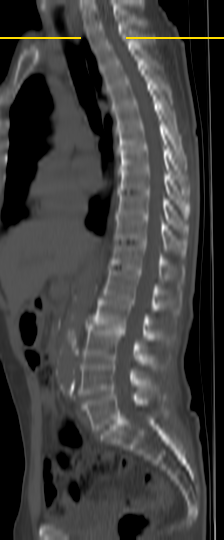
Sagittal CT along the spine; the yellow line, broken over the vertebra, marks the level of the next picture.
The slice is at T2.
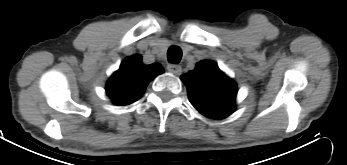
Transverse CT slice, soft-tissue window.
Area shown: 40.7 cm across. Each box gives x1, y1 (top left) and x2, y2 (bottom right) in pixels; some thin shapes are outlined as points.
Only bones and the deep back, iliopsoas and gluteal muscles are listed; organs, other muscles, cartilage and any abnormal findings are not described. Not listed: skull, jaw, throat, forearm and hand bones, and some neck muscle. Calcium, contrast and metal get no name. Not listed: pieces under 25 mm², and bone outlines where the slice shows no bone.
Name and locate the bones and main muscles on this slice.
The T2 vertebra is at x1=153 y1=73 x2=180 y2=93 and outline 149,97 151,101 152,99 158,99 163,103 170,101 180,103 168,111 162,131 159,130 161,123 159,110 149,100. Part of T3 at x1=179 y1=105 x2=192 y2=119 and x1=137 y1=103 x2=149 y2=112 and x1=150 y1=95 x2=157 y2=100 and x1=173 y1=98 x2=179 y2=102. Left 1st rib at x1=218 y1=61 x2=233 y2=77. Left 2nd rib at x1=237 y1=88 x2=246 y2=102. Left 3rd rib at x1=182 y1=96 x2=205 y2=120 and x1=221 y1=109 x2=243 y2=123. Right 1st rib: x1=107 y1=61 x2=118 y2=75. Right 2nd rib: x1=96 y1=88 x2=105 y2=99. The right 3rd rib is at x1=106 y1=103 x2=138 y2=113. The left clavicle is at x1=186 y1=26 x2=219 y2=45. The right clavicle is at x1=120 y1=20 x2=158 y2=48. Left humerus at x1=288 y1=62 x2=307 y2=78. Right humerus: x1=39 y1=69 x2=69 y2=101. Left scapula: x1=264 y1=71 x2=306 y2=130. Right scapula at x1=47 y1=94 x2=90 y2=116 and x1=45 y1=120 x2=61 y2=138. Left deep back muscles at x1=167 y1=112 x2=191 y2=132. The right deep back muscles are at x1=136 y1=108 x2=158 y2=128.